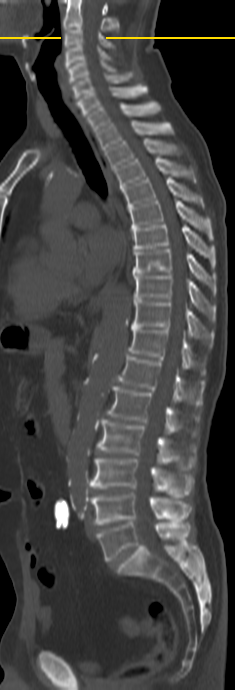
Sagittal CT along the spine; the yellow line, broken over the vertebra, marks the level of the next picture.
Level: C3.
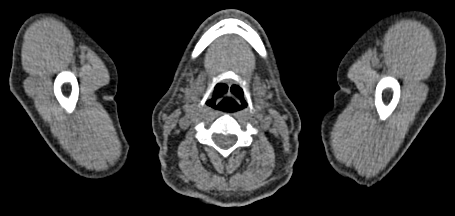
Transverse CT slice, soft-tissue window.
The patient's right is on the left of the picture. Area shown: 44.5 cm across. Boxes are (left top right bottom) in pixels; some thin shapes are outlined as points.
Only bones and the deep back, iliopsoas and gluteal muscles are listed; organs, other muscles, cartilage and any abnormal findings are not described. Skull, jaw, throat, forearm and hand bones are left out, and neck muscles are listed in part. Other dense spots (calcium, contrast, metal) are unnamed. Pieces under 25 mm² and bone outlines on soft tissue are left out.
On this slice:
C3 vertebra: (196 115 256 156)
Left humerus: (376 75 399 118)
Right humerus: (54 70 77 111)